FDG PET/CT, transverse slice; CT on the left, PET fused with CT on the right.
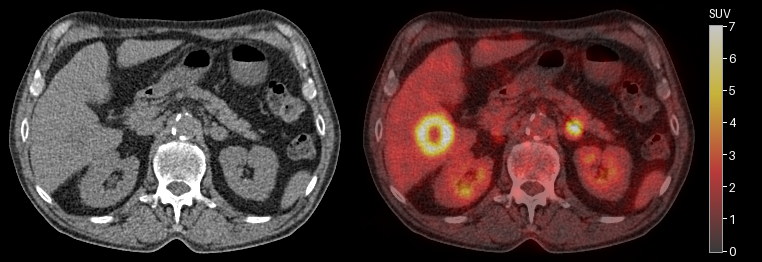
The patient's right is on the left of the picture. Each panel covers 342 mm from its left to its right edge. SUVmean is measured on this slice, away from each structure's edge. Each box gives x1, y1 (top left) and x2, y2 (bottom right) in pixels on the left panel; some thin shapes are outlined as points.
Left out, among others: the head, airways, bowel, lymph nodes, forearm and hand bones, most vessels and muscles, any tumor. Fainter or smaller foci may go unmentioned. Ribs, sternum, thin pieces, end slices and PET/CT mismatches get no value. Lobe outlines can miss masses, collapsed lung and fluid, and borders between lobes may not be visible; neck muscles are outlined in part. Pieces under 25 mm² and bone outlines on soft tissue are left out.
Abdomen.
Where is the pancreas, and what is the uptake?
Outline 188,87 198,87 218,96 237,118 250,124 250,129 258,137 249,139 229,129 220,122 216,110 207,100 186,94; mean SUV 1.5.
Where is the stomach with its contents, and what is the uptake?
At x1=154 y1=47 x2=212 y2=94 and x1=229 y1=43 x2=267 y2=83; mean SUV 0.7.
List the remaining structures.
Right paraspinal muscles: x1=100 y1=207 x2=172 y2=240; mean SUV 0.7
Left kidney: x1=219 y1=146 x2=278 y2=199; mean SUV 2.2
Liver: x1=29 y1=41 x2=122 y2=192 and x1=117 y1=40 x2=181 y2=66; mean SUV 2.0
Aorta: x1=168 y1=113 x2=199 y2=137; mean SUV 1.6
Left ribs: x1=316 y1=115 x2=324 y2=134 and x1=306 y1=176 x2=316 y2=194 and x1=246 y1=217 x2=270 y2=222
Left adrenal: x1=208 y1=123 x2=227 y2=140; overlapped by the focus
Right psoas muscle: x1=146 y1=173 x2=152 y2=182
IVC: x1=137 y1=120 x2=161 y2=134; mean SUV 1.7
Portal or splenic vein: x1=129 y1=106 x2=156 y2=120 and x1=203 y1=103 x2=215 y2=114
Left paraspinal muscles: x1=183 y1=207 x2=253 y2=242; mean SUV 0.7
Right ribs: x1=22 y1=118 x2=28 y2=140 and x1=36 y1=186 x2=50 y2=202 and x1=91 y1=217 x2=111 y2=222
Vertebra: x1=140 y1=143 x2=213 y2=222; mean SUV 1.8
Spleen: x1=280 y1=170 x2=310 y2=208; mean SUV 1.8
Right kidney: x1=79 y1=152 x2=139 y2=206; mean SUV 2.5
Increased uptake in or close to the right kidney lies at x1=108 y1=187 x2=115 y2=194; SUV up to 4.4 here.
A focus of increased uptake lies at the edge of the left adrenal, at x1=212 y1=120 x2=227 y2=134; peak above the display maximum of SUV 7.
Further areas of uptake in the abdomen or pelvis: x1=61 y1=115 x2=99 y2=154; peak above the display maximum of SUV 7.